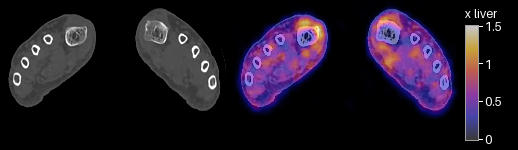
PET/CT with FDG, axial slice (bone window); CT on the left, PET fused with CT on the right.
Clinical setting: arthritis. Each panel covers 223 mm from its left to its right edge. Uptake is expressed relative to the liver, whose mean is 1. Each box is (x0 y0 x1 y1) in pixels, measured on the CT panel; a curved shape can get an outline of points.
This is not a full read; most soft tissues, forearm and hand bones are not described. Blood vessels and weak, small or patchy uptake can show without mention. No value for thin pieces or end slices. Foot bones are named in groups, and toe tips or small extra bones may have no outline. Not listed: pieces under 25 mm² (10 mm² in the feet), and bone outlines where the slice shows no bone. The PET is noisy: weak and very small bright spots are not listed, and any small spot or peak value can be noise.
Ankle or foot level.
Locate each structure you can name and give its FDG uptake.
Outlined structures:
Left metatarsals: (144 19 167 42) and (208 74 217 90) and (191 45 200 58) and (201 60 209 73) and (178 32 187 44); about 0.2 x liver
Right metatarsals: (64 25 86 45) and (13 72 22 85) and (42 34 52 44) and (21 56 29 68) and (30 43 40 55)
There is a focus of increased uptake at the edge of the right metatarsals (up to 1.4 x liver), at (64 18 92 53). Blood vessels and other physiologic uptake can look like this, as can disease.